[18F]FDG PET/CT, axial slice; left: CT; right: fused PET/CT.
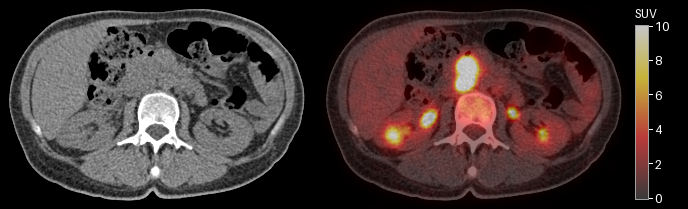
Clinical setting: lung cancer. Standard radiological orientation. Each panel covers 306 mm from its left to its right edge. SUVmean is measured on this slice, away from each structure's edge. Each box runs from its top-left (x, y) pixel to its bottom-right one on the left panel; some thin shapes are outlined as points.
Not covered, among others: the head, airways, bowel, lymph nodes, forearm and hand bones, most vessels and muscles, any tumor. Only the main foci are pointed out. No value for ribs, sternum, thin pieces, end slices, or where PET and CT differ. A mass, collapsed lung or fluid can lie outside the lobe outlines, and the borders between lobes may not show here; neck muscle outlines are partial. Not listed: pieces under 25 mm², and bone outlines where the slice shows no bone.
The slice passes through the abdomen.
The left kidney is at (193, 108) to (252, 154), SUVmean 2.3, above the liver. The right kidney is at (58, 112) to (112, 149), SUVmean 4.8, well above the liver. Liver: (31, 25) to (103, 138). Aorta: (158, 73) to (175, 87). Inferior vena cava at (122, 75) to (152, 94). The left deep back muscles are at (161, 148) to (221, 184), SUVmean 0.7. Right deep back muscles, (85, 147) to (150, 184), SUVmean 0.8. Left psoas: (179, 105) to (187, 135). Right psoas at (124, 102) to (134, 131). The vertebrae (parts of two levels) are at (119, 93) to (190, 151) and (151, 167) to (158, 174), no mean, as the focus overlaps it.
On PET there is increased uptake at (189, 105) to (202, 119) and (220, 126) to (231, 142), in or next to the left kidney (highest among them: peak above SUV 10, the top of the scale). On PET there is increased uptake at (66, 125) to (93, 146) and (102, 108) to (120, 129), in or next to the right kidney (highest among them: peak above SUV 10, the top of the scale).
Increased uptake at the edge of the spine covers (136, 54) to (173, 120) (peak above SUV 10, the top of the scale).